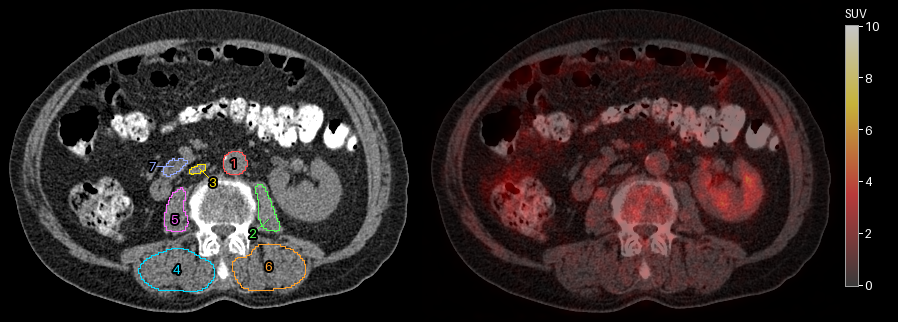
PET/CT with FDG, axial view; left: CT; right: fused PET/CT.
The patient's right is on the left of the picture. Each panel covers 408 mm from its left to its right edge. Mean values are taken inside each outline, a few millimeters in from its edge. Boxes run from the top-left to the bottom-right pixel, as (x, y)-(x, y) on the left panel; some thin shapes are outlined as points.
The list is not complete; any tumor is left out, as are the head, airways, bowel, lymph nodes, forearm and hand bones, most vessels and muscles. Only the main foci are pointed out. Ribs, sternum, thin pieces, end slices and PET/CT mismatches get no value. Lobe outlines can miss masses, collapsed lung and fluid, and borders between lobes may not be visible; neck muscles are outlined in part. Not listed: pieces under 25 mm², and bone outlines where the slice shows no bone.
Abdominal level.
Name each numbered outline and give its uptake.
1: aorta, SUVmean 1.6
2: left psoas, SUVmean 0.9
3: inferior vena cava
4: right deep back muscles, SUVmean 0.7
5: right psoas, SUVmean 1.1
6: left deep back muscles, SUVmean 0.7
7: pancreas, SUVmean 1.4
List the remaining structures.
Left kidney: (269, 160)-(342, 220)
Vertebrae (parts of two levels): (191, 181)-(254, 256) and (208, 240)-(219, 254) and (229, 240)-(240, 253) and (218, 263)-(227, 277); SUVmean 2.1
On PET there is increased uptake at (323, 176)-(328, 184), in or next to the left kidney (peak SUV 5.0 in this picture).